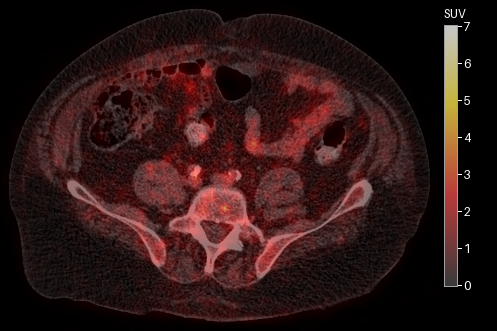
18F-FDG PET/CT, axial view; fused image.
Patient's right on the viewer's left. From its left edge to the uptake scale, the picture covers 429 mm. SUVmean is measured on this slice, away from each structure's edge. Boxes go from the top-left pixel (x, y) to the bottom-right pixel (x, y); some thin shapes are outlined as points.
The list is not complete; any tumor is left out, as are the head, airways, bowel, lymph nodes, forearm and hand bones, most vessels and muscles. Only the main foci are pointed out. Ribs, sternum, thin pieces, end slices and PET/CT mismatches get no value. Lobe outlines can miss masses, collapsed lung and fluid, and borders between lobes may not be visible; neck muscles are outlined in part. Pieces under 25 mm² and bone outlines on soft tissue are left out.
Pelvic level.
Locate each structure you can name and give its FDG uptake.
The left iliac artery is at (228, 169) to (241, 180). Right iliac artery: (187, 164) to (200, 175). The left iliac vein is at (211, 173) to (233, 186). The right common iliac vein is at (187, 176) to (201, 188). The left deep back muscles are at (217, 255) to (252, 286), SUVmean 0.9. Right deep back muscles (168, 241) to (203, 282): SUVmean 0.8. The left gluteus medius is at outline (354, 209) (363, 209) (366, 217) (352, 239) (328, 246) (290, 265) (277, 266) (277, 260) (288, 247) (326, 229), SUVmean 0.6. Right gluteus medius, outline (73, 203) (84, 204) (135, 233) (143, 244) (144, 254) (137, 255) (119, 240) (88, 228) (74, 214), SUVmean 0.8. Left psoas (256, 169) to (301, 215): SUVmean 0.9. Left iliacus at outline (341, 195) (343, 195) (340, 202) (313, 225) (296, 231) (277, 231) (279, 227) (299, 219) (315, 218). Right psoas, (136, 161) to (183, 205), SUVmean 1.2. The right iliacus is at (104, 203) to (146, 222), SUVmean 1.1. The left ilium is at outline (362, 178) (370, 184) (370, 194) (363, 205) (288, 243) (263, 277) (257, 279) (254, 263) (268, 240) (276, 235) (300, 233) (317, 226) (341, 205) (351, 186), SUVmean 1.5. Right ilium, outline (68, 179) (75, 179) (108, 209) (152, 229) (166, 250) (163, 265) (160, 268) (154, 265) (147, 246) (132, 228) (71, 194), SUVmean 1.5. Vertebra, outline (213, 187) (240, 193) (247, 220) (261, 234) (247, 237) (244, 232) (239, 232) (235, 242) (240, 249) (224, 249) (213, 260) (212, 271) (207, 271) (204, 246) (189, 231) (170, 229) (170, 223) (187, 214) (197, 193), SUVmean 1.9.